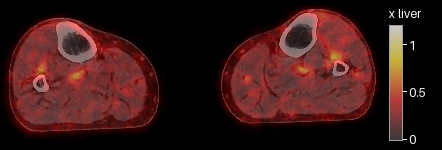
18F-FDG PET/CT, axial slice; fused image.
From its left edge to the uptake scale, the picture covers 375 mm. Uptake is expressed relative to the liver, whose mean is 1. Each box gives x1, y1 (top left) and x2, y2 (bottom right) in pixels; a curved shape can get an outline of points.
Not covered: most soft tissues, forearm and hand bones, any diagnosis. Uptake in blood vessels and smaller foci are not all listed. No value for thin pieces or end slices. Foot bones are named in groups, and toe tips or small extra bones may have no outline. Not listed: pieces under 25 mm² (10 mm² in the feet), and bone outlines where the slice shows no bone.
Lower legs.
The left fibula is at x1=332 y1=60 x2=348 y2=76. The right fibula is at x1=33 y1=74 x2=47 y2=91. The left tibia is at x1=280 y1=12 x2=317 y2=58, mean uptake 0.1 times the liver's. Right tibia, x1=56 y1=20 x2=96 y2=62, mean uptake 0.1 times the liver's.